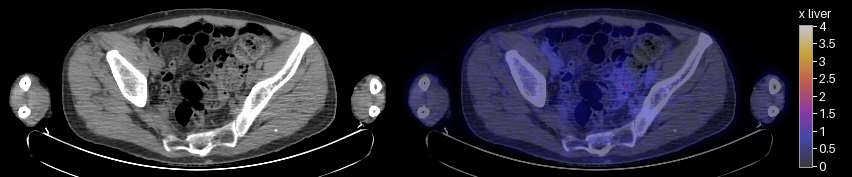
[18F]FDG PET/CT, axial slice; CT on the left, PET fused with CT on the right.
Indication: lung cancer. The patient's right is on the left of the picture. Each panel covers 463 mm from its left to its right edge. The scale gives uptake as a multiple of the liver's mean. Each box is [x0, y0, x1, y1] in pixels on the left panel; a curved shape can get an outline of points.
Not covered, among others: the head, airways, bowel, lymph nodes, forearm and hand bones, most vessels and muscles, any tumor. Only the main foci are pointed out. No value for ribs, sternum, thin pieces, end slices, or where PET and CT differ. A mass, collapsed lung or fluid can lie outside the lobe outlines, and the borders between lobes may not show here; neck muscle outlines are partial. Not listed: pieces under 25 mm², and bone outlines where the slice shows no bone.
The slice passes through the pelvis.
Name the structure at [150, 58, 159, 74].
Right external iliac vein.
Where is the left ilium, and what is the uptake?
Outline 302,34 308,35 313,41 304,51 296,69 271,95 246,131 239,135 237,118 252,89 284,67 297,49; mean uptake 0.5 times the liver's.
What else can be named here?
Left gluteus minimus: outline 309,48 313,53 312,58 303,76 291,89 276,95 276,91 293,75 304,52
Right external iliac artery: [143, 46, 151, 57]
Left deep back muscles: [215, 148, 224, 153]
Sacrum: [163, 121, 237, 155]; mean uptake 0.5 times the liver's
Right gluteus medius: [70, 53, 109, 107] and [117, 107, 126, 113]; mean uptake 0.3 times the liver's
Right ilium: [106, 50, 146, 106]; mean uptake 0.5 times the liver's
Right gluteus minimus: outline 89,49 99,53 122,95 121,98 111,94 95,74 89,61; mean uptake 0.3 times the liver's
Right gluteus maximus: outline 76,98 103,111 124,116 152,133 160,141 163,151 158,152 93,130 80,116 76,108; mean uptake 0.3 times the liver's
Left iliopsoas: [253, 38, 298, 80]; mean uptake 0.3 times the liver's
Right iliopsoas: [101, 34, 148, 72]; mean uptake 0.3 times the liver's
Left gluteus medius: [264, 56, 324, 118]; mean uptake 0.3 times the liver's
Left gluteus maximus: [238, 115, 307, 151]; mean uptake 0.3 times the liver's
Left external iliac vein: [245, 73, 252, 84]